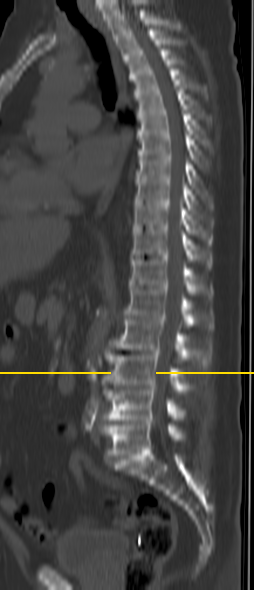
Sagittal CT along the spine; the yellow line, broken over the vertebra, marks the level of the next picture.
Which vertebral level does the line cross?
Level: L3.
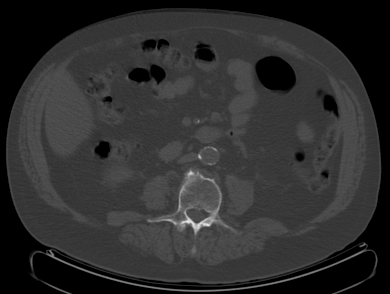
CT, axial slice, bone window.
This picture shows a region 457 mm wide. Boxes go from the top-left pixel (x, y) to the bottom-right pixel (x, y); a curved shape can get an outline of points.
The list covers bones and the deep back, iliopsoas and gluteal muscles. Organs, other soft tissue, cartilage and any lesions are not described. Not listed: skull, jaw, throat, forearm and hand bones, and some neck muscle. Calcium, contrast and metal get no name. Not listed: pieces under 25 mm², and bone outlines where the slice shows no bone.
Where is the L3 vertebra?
Outline (197, 176) (209, 178) (217, 185) (221, 199) (216, 213) (232, 229) (212, 223) (200, 227) (195, 235) (188, 223) (177, 228) (168, 220) (148, 221) (173, 214) (179, 206) (182, 185).
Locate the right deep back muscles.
At (123, 225) to (189, 260).
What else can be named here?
Right psoas: (144, 175) to (168, 208)
Left psoas: (226, 176) to (251, 216)
Left deep back muscles: (199, 231) to (259, 263)